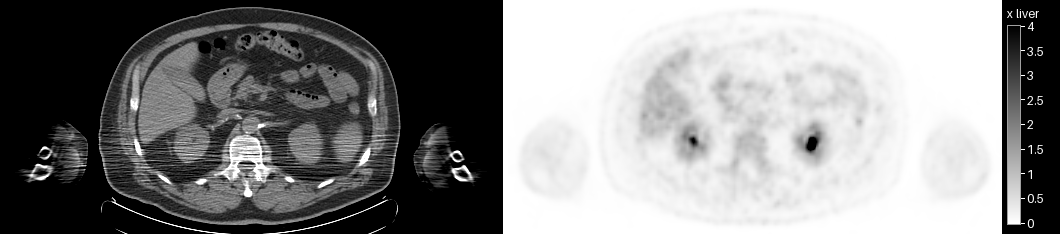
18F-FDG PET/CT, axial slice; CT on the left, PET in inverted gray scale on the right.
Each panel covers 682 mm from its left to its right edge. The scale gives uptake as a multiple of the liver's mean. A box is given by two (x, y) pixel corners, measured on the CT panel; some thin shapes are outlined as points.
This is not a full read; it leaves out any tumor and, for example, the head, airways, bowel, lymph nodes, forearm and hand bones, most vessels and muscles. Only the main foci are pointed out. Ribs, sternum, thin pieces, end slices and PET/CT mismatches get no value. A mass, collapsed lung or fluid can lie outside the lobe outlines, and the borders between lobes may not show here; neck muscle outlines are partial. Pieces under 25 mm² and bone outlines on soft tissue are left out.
The slice passes through the abdomen.
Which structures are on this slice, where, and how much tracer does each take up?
On this slice:
- Gallbladder: (163, 66)-(201, 98); mean uptake 0.5 times the liver's
- Left kidney: (288, 123)-(322, 163); mean uptake 2.4 times the liver's
- Right kidney: (174, 123)-(209, 161); mean uptake 1.4 times the liver's
- Liver: (139, 42)-(199, 143); mean uptake on this slice 1.0 times the whole liver's mean
- Pancreas: (236, 75)-(257, 98); mean uptake 0.8 times the liver's
- Spleen: (334, 122)-(361, 161)
- Stomach: (219, 62)-(246, 82); mean uptake 0.4 times the liver's
- Aorta: (242, 115)-(259, 132); mean uptake 0.8 times the liver's
- Inferior vena cava: (221, 108)-(236, 115)
- Left deep back muscles: (254, 177)-(308, 209); mean uptake 0.3 times the liver's
- Right deep back muscles: (185, 180)-(241, 209); mean uptake 0.3 times the liver's
- Right psoas: (222, 155)-(225, 162)
- Vertebrae (parts of two levels): (216, 135)-(270, 181) and (244, 183)-(251, 196); mean uptake 0.9 times the liver's
- Right ribs: (131, 103)-(136, 109) and (134, 139)-(140, 154) and (157, 174)-(169, 183) and (195, 179)-(205, 183)
- Left ribs: (360, 149)-(369, 164) and (285, 177)-(294, 181) and (318, 180)-(332, 187)
Increased uptake in or close to the left kidney lies at (302, 132)-(316, 153); peak over 4 x liver, where the scale ends. On PET there is increased uptake at (185, 136)-(195, 147), in or next to the right kidney (peak over 4 x liver, where the scale ends).